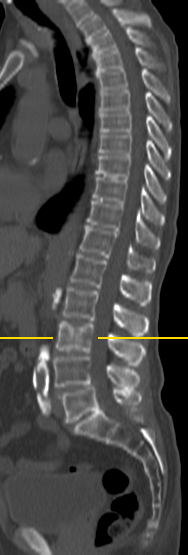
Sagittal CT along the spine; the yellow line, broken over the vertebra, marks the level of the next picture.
The line runs through the body of L3.
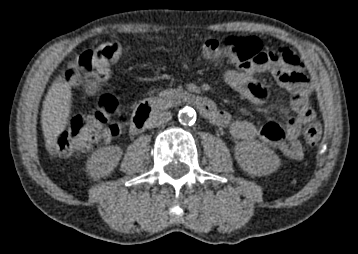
CT, axial slice, soft-tissue window.
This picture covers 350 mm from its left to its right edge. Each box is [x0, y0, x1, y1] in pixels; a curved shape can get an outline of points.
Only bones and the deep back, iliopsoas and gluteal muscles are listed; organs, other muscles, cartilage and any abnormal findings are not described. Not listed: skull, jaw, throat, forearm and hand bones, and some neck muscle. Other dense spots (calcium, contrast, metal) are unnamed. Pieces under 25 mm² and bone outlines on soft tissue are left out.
Anatomy:
- L3 vertebra: outline 169,129 188,132 196,147 199,168 225,178 225,182 186,180 176,195 171,183 159,183 156,179 126,185 154,168 154,143 162,132
- Left deep back muscles: [184, 184, 249, 229]
- Right deep back muscles: [102, 187, 172, 229]
- Left psoas: [201, 133, 232, 172]
- Right psoas: [121, 136, 149, 172]